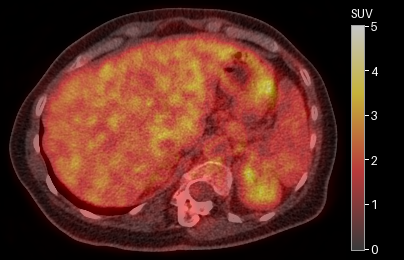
[18F]FDG PET/CT, axial slice; fused image.
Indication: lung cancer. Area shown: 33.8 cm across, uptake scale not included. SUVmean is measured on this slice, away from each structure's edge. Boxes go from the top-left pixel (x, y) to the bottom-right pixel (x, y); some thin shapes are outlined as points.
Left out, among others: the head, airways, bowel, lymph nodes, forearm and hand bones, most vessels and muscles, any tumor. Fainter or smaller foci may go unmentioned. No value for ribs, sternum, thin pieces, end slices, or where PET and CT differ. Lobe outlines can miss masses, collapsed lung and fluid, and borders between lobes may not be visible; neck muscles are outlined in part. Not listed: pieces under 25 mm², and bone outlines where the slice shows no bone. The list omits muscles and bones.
Lower chest and upper abdomen.
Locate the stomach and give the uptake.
At (219, 48) to (273, 122); SUVmean about 2.1.
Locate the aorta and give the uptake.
At (202, 136) to (230, 159); SUVmean about 1.7.
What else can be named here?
Pancreas: (228, 120) to (249, 136)
Right adrenal gland: (163, 153) to (176, 164)
Right lower lobe: outline (46, 160) (59, 184) (80, 202) (97, 210) (128, 210) (127, 212) (99, 213) (74, 204) (52, 182)
Inferior vena cava: (166, 137) to (187, 152); SUVmean about 2.1
Right kidney: (154, 169) to (167, 185)
Spleen: (245, 77) to (307, 185); SUVmean about 1.8
Left kidney: (239, 166) to (281, 209); SUVmean about 2.8
Liver: (43, 33) to (241, 207); SUVmean about 2.3